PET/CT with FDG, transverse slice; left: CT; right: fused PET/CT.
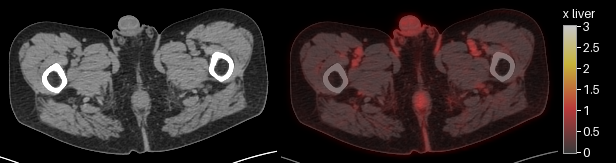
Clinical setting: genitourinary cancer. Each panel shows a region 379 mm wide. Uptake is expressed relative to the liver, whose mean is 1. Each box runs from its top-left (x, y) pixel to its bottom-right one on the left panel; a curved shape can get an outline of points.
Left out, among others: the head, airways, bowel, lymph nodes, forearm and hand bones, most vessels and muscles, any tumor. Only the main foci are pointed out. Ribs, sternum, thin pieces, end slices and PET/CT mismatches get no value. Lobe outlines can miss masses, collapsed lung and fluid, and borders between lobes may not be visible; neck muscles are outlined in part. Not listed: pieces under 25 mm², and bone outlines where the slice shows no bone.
Upper thighs.
| Structure | Location | Uptake |
|---|---|---|
| left gluteus maximus | (166, 87) to (242, 134) | mean uptake 0.2 times the liver's |
| right gluteus maximus | (39, 100) to (120, 136) | mean uptake 0.2 times the liver's |
| left femur | (209, 51) to (233, 80) | mean uptake 0.1 times the liver's |
| right femur | (42, 63) to (66, 92) | mean uptake 0.1 times the liver's |